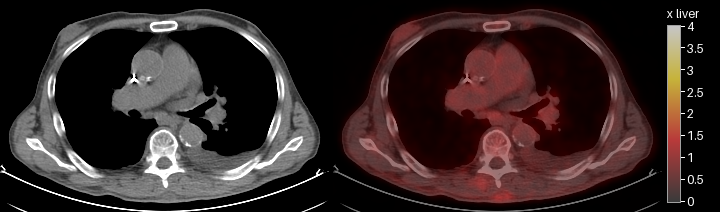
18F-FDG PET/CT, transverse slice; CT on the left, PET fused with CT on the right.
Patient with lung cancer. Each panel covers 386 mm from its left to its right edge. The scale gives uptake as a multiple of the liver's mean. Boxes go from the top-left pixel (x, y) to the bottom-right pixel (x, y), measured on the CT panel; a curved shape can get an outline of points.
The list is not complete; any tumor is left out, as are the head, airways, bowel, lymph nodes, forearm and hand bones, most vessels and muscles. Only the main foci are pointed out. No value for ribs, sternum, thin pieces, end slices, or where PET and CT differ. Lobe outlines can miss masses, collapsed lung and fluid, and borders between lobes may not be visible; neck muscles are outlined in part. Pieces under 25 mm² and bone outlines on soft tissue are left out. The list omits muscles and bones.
Thoracic level.
Left lower lobe, (191, 96) to (277, 156), mean uptake 0.3 times the liver's. Right lower lobe (65, 114) to (155, 169): mean uptake 0.3 times the liver's. Left upper lobe, (170, 28) to (277, 108), mean uptake 0.2 times the liver's. The right upper lobe is at (55, 30) to (151, 124), mean uptake 0.2 times the liver's. Aorta (133, 50) to (162, 75) and (179, 123) to (205, 146): mean uptake 0.7 times the liver's. Pulmonary artery (119, 46) to (190, 108) and (211, 105) to (225, 122): mean uptake 0.7 times the liver's.